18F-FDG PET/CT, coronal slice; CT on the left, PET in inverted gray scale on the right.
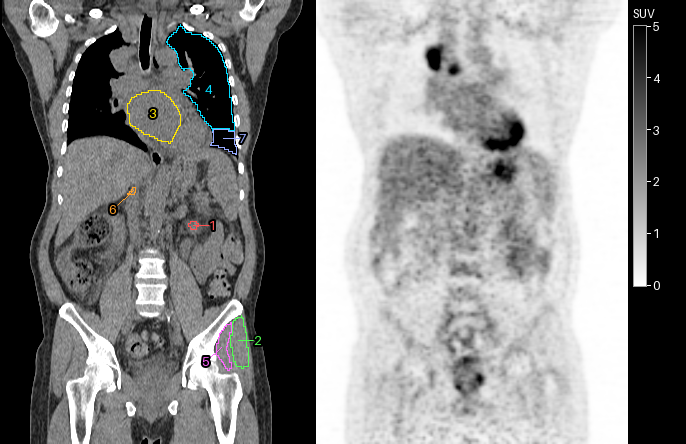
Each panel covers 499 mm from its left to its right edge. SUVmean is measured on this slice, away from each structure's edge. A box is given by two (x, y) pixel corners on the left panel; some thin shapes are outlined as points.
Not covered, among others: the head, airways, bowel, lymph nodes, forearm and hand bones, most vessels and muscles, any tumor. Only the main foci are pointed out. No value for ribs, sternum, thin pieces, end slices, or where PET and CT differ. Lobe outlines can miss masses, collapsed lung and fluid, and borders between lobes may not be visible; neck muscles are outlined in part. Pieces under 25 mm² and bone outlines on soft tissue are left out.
The plane lies in the middle of the trunk.
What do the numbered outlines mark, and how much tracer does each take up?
1: left kidney
2: left gluteus medius, SUVmean 0.7
3: left atrium, SUVmean 2.3
4: left upper lobe, SUVmean 0.6
5: left gluteus minimus, SUVmean 0.9
6: right adrenal gland
7: left lower lobe, SUVmean 0.4
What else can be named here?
Left adrenal gland: (172, 189)-(182, 201)
Urinary bladder: (136, 362)-(161, 370); peak SUV 4.3 in this picture
Liver: (55, 137)-(138, 244) and (143, 165)-(148, 177); SUVmean 2.4
Right lower lobe: outline (121, 112) (125, 116) (123, 123) (129, 127) (135, 138) (142, 142) (144, 149) (131, 141) (113, 138) (105, 134) (92, 134) (83, 138) (75, 138) (66, 143) (68, 141) (68, 129) (91, 126) (92, 124) (112, 124) (120, 117); SUVmean 0.6
Right middle lobe: (68, 90)-(120, 128); SUVmean 0.7
Right upper lobe: (71, 30)-(123, 93); SUVmean 0.5
Pancreas: (194, 195)-(207, 207)
Spleen: (192, 148)-(237, 218); SUVmean 1.8
Stomach: (173, 157)-(196, 188); SUVmean 4.0
Right thyroid lobe: (135, 15)-(141, 27)
Myocardium: (171, 112)-(207, 151); SUVmean 5.0
Left ventricle: (172, 122)-(198, 143); SUVmean 3.6
Aorta: (149, 165)-(170, 239) and (157, 49)-(176, 65); SUVmean 2.2
Left iliac artery: (169, 309)-(179, 329)
Left iliac vein: (171, 328)-(182, 346) and (157, 307)-(170, 319); SUVmean 1.9
Right iliac vein: (122, 290)-(135, 334); SUVmean 2.1
Inferior vena cava: (126, 193)-(139, 239) and (133, 150)-(147, 186) and (141, 137)-(146, 141); SUVmean 2.3
Pulmonary artery: (116, 79)-(146, 91) and (164, 69)-(182, 81); SUVmean 2.0
Right gluteus medius: (49, 318)-(71, 385); SUVmean 0.8
Right gluteus minimus: (66, 324)-(85, 374); SUVmean 0.8
Left iliopsoas: (171, 253)-(226, 336); SUVmean 0.9
Right iliopsoas: (76, 255)-(130, 340); SUVmean 0.8
Left ilium and acetabulum: outline (230, 300) (237, 300) (242, 308) (240, 314) (227, 321) (218, 333) (212, 348) (215, 354) (215, 361) (200, 362) (190, 372) (188, 370) (185, 377) (188, 380) (190, 378) (195, 385) (192, 389) (183, 387) (183, 362) (188, 353) (190, 341) (200, 332) (203, 332) (223, 312); SUVmean 1.3
Left inferior pubic (ischiopubic) ramus and ischium: (168, 401)-(176, 413); SUVmean 1.5
Right ilium and acetabulum: outline (66, 302) (71, 303) (81, 319) (111, 345) (120, 373) (119, 389) (117, 387) (114, 388) (114, 391) (108, 389) (112, 382) (115, 381) (115, 377) (113, 376) (112, 379) (105, 366) (88, 364) (88, 348) (82, 335) (72, 323) (59, 314) (59, 309); SUVmean 1.3
Right inferior pubic (ischiopubic) ramus and ischium: (127, 401)-(135, 415)
Sacrum: (140, 311)-(157, 316)
Left clavicle: (190, 4)-(202, 14); SUVmean 0.5
Right clavicle: (90, 9)-(100, 18); SUVmean 0.3
Left femur: (190, 360)-(241, 443); SUVmean 1.0
Right femur: (66, 363)-(112, 443); SUVmean 1.1
Left humerus: (239, 0)-(263, 21); SUVmean 1.0
Right humerus: (29, 0)-(57, 36); SUVmean 1.0
Right scapula: (65, 15)-(72, 21)
Vertebrae (parts of two levels): (136, 259)-(164, 276) and (136, 285)-(165, 304); SUVmean 1.9
Right ribs: (105, 26)-(115, 35) and (85, 39)-(95, 46) and (76, 54)-(81, 63) and (69, 71)-(74, 80) and (66, 86)-(71, 96) and (63, 103)-(67, 113) and (63, 120)-(67, 132) and (61, 142)-(65, 153) and (57, 167)-(61, 175) and (58, 195)-(61, 203)
Left ribs: (183, 24)-(192, 31) and (204, 32)-(212, 38) and (218, 45)-(224, 51) and (225, 60)-(229, 68) and (229, 77)-(232, 85) and (232, 96)-(236, 104) and (235, 116)-(238, 126) and (235, 137)-(240, 147) and (239, 163)-(242, 173) and (240, 189)-(243, 199)
On PET there is increased uptake at (147, 358)-(153, 362), in or next to the urinary bladder (peak SUV 4.5 in this picture).
A focus of increased uptake lies in the chest, right of the midline, next to the right upper lobe, at (110, 45)-(126, 70); peak above SUV 5, the top of the scale. Focal uptake in the chest, right of the midline, at (132, 64)-(143, 74): peak above SUV 5, the top of the scale.
There is increased uptake outside the named organs at (140, 386)-(143, 389) (peak SUV 4.7 in this picture). Uptake is also increased at (160, 375)-(165, 383) (peak above SUV 5, the top of the scale).